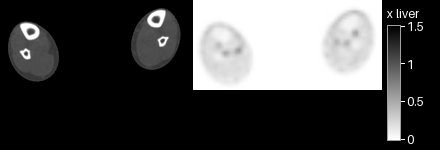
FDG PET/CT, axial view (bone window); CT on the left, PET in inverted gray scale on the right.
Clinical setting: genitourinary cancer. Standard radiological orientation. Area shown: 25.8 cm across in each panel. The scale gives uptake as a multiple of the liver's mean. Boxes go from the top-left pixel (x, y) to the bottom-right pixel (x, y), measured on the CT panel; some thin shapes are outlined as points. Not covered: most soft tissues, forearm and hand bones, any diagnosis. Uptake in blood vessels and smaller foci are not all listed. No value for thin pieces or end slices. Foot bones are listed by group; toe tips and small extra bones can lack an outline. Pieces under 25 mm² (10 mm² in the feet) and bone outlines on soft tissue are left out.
The slice passes through the lower legs.
Outlined structures:
Left fibula: (157, 36) to (168, 46)
Right fibula: (20, 48) to (30, 59)
Left tibia: (147, 9) to (165, 28); mean uptake 0.1 times the liver's
Right tibia: (20, 22) to (39, 40); mean uptake 0.1 times the liver's